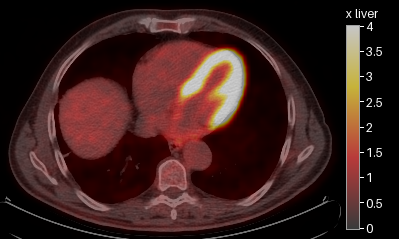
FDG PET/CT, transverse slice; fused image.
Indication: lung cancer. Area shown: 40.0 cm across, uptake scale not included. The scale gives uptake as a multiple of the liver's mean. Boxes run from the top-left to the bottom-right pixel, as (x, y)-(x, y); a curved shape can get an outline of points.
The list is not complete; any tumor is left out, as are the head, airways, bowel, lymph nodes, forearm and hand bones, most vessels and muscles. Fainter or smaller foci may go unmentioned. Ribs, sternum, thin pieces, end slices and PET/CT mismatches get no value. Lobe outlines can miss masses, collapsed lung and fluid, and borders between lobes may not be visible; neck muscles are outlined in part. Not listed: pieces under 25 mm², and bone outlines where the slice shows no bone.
Lower chest and upper abdomen.
| Structure | Location | Uptake |
|---|---|---|
| liver | (58, 81)-(128, 157) | mean uptake on this slice 0.9 times the whole liver's mean |
| left lower lobe | (191, 100)-(287, 199) | mean uptake 0.3 times the liver's |
| right lower lobe | (56, 124)-(169, 203) and (54, 106)-(56, 121) | mean uptake 0.4 times the liver's |
| right middle lobe | (60, 33)-(156, 94) | mean uptake 0.2 times the liver's |
| left upper lobe | outline (194, 32) (220, 33) (247, 42) (270, 64) (278, 77) (284, 99) (253, 105) (235, 117) (247, 90) (248, 68) (245, 57) (233, 46) (217, 45) (195, 38) (191, 35) | mean uptake 0.2 times the liver's |
| myocardium | outline (216, 51) (227, 51) (238, 58) (242, 68) (242, 85) (231, 112) (216, 125) (207, 126) (205, 124) (225, 107) (232, 94) (236, 80) (233, 62) (224, 56) (217, 57) (209, 64) (195, 86) (179, 94) (178, 91) (198, 65) | peak above 4 times the liver's mean, the top of the scale |
| left atrium | (165, 107)-(203, 137) | mean uptake 0.9 times the liver's |
| right atrium | (132, 67)-(171, 126) | mean uptake 0.7 times the liver's |
| left ventricle | (178, 57)-(235, 123) | mean uptake 1.9 times the liver's |
| right ventricle | (150, 42)-(215, 94) | mean uptake 0.9 times the liver's |
| aorta | (184, 140)-(211, 171) | mean uptake 0.8 times the liver's |
| inferior vena cava | (136, 119)-(155, 136) | - |
| left deep back muscles | (179, 205)-(218, 219) | mean uptake 0.4 times the liver's |
| right deep back muscles | (130, 204)-(168, 219) | mean uptake 0.5 times the liver's |
| left scapula | (298, 146)-(312, 161) | - |
| right scapula | (30, 153)-(56, 183) | - |
| sternum | (151, 19)-(182, 32) | - |
| vertebrae (parts of two levels) | (158, 160)-(186, 190) and (146, 194)-(199, 207) and (171, 209)-(175, 218) | mean uptake 0.8 times the liver's |
| right ribs | outline (80, 48) (84, 48) (70, 63) (57, 87) (53, 89) (62, 65) and (48, 112)-(55, 141) and (56, 152)-(66, 176) and (78, 192)-(108, 210) | - |
| left ribs | (252, 43)-(280, 74) and (288, 100)-(294, 126) and (280, 139)-(289, 164) and outline (269, 182) (271, 183) (267, 190) (255, 201) (248, 205) (237, 204) (247, 199) | - |